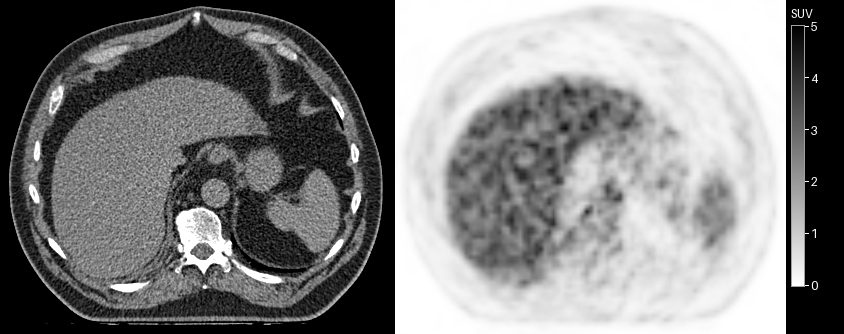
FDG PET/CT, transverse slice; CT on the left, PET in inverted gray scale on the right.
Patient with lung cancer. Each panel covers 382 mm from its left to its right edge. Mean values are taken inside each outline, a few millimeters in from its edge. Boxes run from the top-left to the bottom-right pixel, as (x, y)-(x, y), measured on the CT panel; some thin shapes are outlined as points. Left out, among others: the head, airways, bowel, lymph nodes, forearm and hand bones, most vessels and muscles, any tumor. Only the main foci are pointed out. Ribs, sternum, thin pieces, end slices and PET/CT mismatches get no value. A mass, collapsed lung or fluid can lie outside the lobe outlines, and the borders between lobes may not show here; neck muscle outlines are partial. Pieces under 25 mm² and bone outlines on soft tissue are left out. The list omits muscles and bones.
The slice passes through the abdomen.
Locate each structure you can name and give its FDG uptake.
On this slice:
- Liver: (51, 75)-(261, 277); mean SUV 2.9
- Lower lobe of the left lung: (251, 261)-(269, 270)
- Spleen: (267, 169)-(340, 251); mean SUV 2.0, below the liver
- Stomach with its contents: (244, 146)-(283, 190); mean SUV 1.3, below the liver
- Aorta: (200, 178)-(229, 207); mean SUV 2.6, similar to the liver
- IVC: (164, 158)-(183, 173)